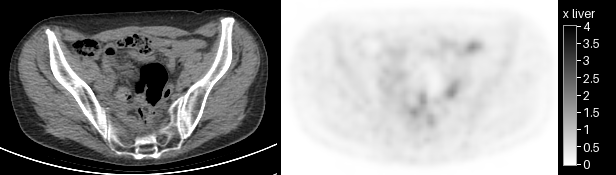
18F-FDG PET/CT, axial slice; CT on the left, PET in inverted gray scale on the right.
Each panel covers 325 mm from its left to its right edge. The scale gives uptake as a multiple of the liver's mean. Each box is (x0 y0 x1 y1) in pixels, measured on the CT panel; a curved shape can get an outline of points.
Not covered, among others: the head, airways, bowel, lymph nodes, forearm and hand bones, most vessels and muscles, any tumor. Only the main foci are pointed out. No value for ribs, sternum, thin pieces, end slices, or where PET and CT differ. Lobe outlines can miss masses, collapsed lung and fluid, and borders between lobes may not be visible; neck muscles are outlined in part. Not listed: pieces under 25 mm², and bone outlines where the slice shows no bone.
Pelvic level.
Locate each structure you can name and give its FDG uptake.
| Structure | Location | Uptake |
|---|---|---|
| left external iliac artery | (181 68 185 77) | - |
| right external iliac artery | (99 72 105 78) | - |
| left external iliac vein | (181 76 189 86) | - |
| right external iliac vein | (96 78 104 88) | - |
| left gluteus maximus | outline 241,100 245,104 244,113 235,126 192,148 185,148 186,143 208,123 226,114 | mean uptake 0.3 times the liver's |
| right gluteus maximus | outline 36,107 50,110 78,125 103,141 112,153 104,154 54,134 41,120 | mean uptake 0.3 times the liver's |
| left gluteus medius | outline 245,36 252,41 255,48 255,71 240,94 214,115 205,118 204,112 209,100 242,62 | mean uptake 0.3 times the liver's |
| right gluteus medius | outline 30,43 34,45 33,64 37,73 54,91 82,113 81,119 41,105 30,97 20,71 22,51 | mean uptake 0.3 times the liver's |
| left gluteus minimus | outline 234,28 241,35 239,60 231,74 216,85 231,61 231,35 | - |
| right gluteus minimus | outline 40,38 45,41 51,71 68,91 71,99 58,91 39,68 35,52 | mean uptake 0.3 times the liver's |
| left iliopsoas | (183 48 216 81) | mean uptake 0.4 times the liver's |
| right iliopsoas | (61 46 98 82) | mean uptake 0.4 times the liver's |
| left ilium | outline 226,18 233,19 230,63 209,90 196,125 184,137 180,125 182,98 207,74 215,62 223,34 222,20 | mean uptake 0.5 times the liver's |
| right ilium | outline 47,29 53,33 70,69 89,87 104,112 105,134 94,126 74,96 55,77 51,68 | mean uptake 0.5 times the liver's |
| sacrum | outline 178,99 182,101 179,125 183,137 179,148 165,150 157,157 136,158 132,154 119,154 110,147 107,139 109,123 117,140 126,147 148,136 153,136 159,146 164,145 168,137 160,130 170,123 169,110 | mean uptake 0.3 times the liver's |